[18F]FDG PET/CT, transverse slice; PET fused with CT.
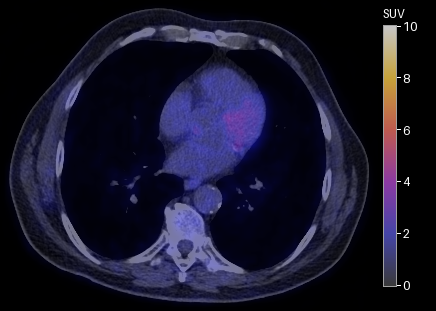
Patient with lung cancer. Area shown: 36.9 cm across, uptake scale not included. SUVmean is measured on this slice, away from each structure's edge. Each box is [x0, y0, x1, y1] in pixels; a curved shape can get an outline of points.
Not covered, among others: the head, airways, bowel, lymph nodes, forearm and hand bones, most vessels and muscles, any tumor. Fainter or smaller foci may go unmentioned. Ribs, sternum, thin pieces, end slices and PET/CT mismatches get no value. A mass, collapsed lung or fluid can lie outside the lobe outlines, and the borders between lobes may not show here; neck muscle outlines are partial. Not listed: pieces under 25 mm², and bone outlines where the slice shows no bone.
Chest.
On this slice:
- Lower lobe of the left lung: [211, 143, 324, 268]; mean SUV 0.4
- Lower lobe of the right lung: [61, 137, 182, 257]; mean SUV 0.4
- Middle lobe of the right lung: [66, 41, 211, 148]; mean SUV 0.3
- Upper lobe of the left lung: [228, 50, 322, 163]; mean SUV 0.3
- Heart muscle: [218, 89, 268, 154]; mean SUV 2.3
- Left atrium: [169, 137, 234, 177]; mean SUV 1.6
- Right atrium: [157, 87, 190, 139]; mean SUV 1.5
- Left ventricle: [212, 117, 250, 146]
- Right ventricle: [189, 67, 251, 109]; mean SUV 1.5
- Aorta: [194, 186, 222, 214] and [191, 110, 210, 136]; mean SUV 1.5
- Left paraspinal muscles: [189, 266, 237, 288]; mean SUV 0.9
- Right paraspinal muscles: [135, 261, 176, 282]; mean SUV 1.0
- Sternum: [188, 29, 218, 44]
- Vertebrae (parts of three levels): [168, 204, 216, 269] and [172, 257, 194, 269] and [180, 272, 185, 280]; mean SUV 1.5
- Right ribs: [66, 81, 80, 109] and [57, 141, 63, 177] and outline 63,215 70,221 88,253 100,263 94,262 81,253 67,233 and outline 163,232 166,235 166,243 163,247 148,260 132,262 133,257 150,248
- Left ribs: [318, 106, 330, 140] and [321, 170, 330, 200] and [275, 226, 314, 269] and outline 207,237 213,248 229,263 239,267 240,271 218,267 205,249 204,242